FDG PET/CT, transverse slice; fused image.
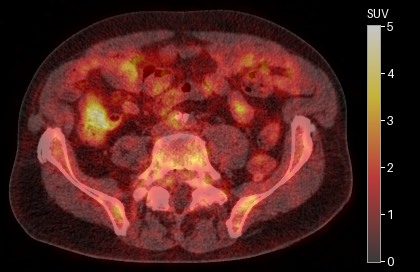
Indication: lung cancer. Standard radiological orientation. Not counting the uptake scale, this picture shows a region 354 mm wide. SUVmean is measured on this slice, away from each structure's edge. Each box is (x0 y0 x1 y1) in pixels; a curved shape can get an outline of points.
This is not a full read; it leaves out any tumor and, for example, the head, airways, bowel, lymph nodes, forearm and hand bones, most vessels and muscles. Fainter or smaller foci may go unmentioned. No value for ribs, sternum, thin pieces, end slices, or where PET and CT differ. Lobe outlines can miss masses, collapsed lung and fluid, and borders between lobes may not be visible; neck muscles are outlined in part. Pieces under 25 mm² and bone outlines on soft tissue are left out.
Pelvis.
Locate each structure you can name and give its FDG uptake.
On this slice:
- Left common iliac artery: (181 113 196 128)
- Right common iliac artery: (168 112 182 123)
- Left common iliac vein: (169 124 180 129)
- Right common iliac vein: (152 123 167 134)
- Left paraspinal muscles: (186 215 225 249); mean SUV 0.8
- Right paraspinal muscles: (131 209 173 248); mean SUV 0.8
- Left gluteus medius: outline 315,146 322,155 322,175 317,188 299,205 279,216 248,225 252,210 294,179 308,162; mean SUV 0.8
- Right gluteus medius: outline 43,166 53,167 75,190 99,204 107,215 107,223 101,225 78,216 58,203 41,179; mean SUV 0.8
- Left psoas muscle: (206 126 245 168); mean SUV 1.1
- Left iliacus muscle: outline 288,135 290,159 287,169 267,188 243,194 238,189 241,184 264,180 280,165; mean SUV 1.3
- Right psoas muscle: (114 136 148 166); mean SUV 0.9
- Right iliacus muscle: (75 166 117 192); mean SUV 1.0
- Left iliac bone: outline 295,113 307,118 314,129 310,132 308,159 290,179 248,210 239,236 229,236 226,221 238,200 270,189 288,169 291,121; mean SUV 2.0
- Right iliac bone: outline 55,126 62,130 71,171 87,186 122,203 128,221 125,236 118,236 111,217 96,199 75,186 50,160 38,157 41,135; mean SUV 1.8
- Sacrum: (178 180 227 209) and (134 186 167 203); mean SUV 1.6
- Vertebra: (138 133 219 183) and (154 201 167 209); mean SUV 2.3
There is also increased uptake at (88 109 106 127) (SUV up to 4.7 here), outside the named organs.